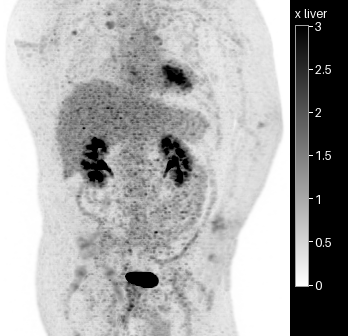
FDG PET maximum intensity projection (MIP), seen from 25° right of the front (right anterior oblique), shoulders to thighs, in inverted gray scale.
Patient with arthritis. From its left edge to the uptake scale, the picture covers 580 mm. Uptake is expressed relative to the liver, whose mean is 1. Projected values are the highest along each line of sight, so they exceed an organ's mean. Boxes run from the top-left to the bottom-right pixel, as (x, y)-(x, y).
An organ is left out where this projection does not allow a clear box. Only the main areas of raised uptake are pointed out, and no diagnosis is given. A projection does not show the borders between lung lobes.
Heart, (118, 48)-(199, 101), peak above 3 times the liver's mean, the top of the scale. Liver (54, 78)-(180, 181): projected value about 1.4 x the liver's mean. Spleen, (146, 101)-(212, 144), projected value about 1.0 x the liver's mean. Left kidney (153, 127)-(196, 188): peak above 3 times the liver's mean, the top of the scale. Right kidney (73, 124)-(115, 189): peak above 3 times the liver's mean, the top of the scale. The urinary bladder is at (123, 266)-(160, 292), peak above 3 times the liver's mean, the top of the scale.
Focal uptake in the chest, right of the midline, at (104, 21)-(114, 29): peak uptake 1.9 times the liver's mean.